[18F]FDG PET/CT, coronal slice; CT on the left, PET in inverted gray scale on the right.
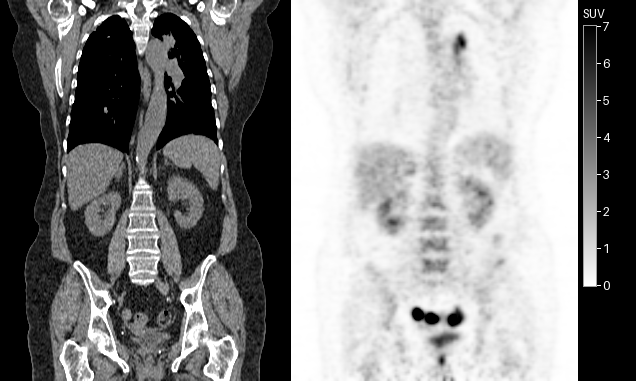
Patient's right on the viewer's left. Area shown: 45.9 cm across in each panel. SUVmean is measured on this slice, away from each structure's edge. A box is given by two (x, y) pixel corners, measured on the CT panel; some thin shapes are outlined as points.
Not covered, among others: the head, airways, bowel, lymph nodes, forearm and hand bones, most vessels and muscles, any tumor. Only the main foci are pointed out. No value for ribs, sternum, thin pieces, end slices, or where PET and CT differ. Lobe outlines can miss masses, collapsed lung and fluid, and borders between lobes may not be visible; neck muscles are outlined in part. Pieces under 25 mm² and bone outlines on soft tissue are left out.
The plane lies in the back part of the trunk.
| Structure | Location | Uptake |
|---|---|---|
| left adrenal gland | (164, 160)-(168, 164) | - |
| right adrenal gland | (115, 161)-(125, 179) | - |
| urinary bladder | (145, 330)-(169, 342) | peak SUV 5.8 in this picture |
| left kidney | (167, 176)-(202, 228) | SUVmean 2.7, above the liver |
| right kidney | (84, 191)-(120, 235) | SUVmean 2.9, above the liver |
| liver | (67, 143)-(122, 209) | SUVmean 2.0 |
| left lower lobe | (156, 77)-(216, 147) | SUVmean 0.4, well below the liver |
| right lower lobe | (67, 60)-(139, 151) | SUVmean 0.4, well below the liver |
| left upper lobe | (151, 13)-(207, 80) | SUVmean 0.3, well below the liver |
| right upper lobe | (76, 15)-(135, 93) | SUVmean 0.3, well below the liver |
| spleen | (163, 133)-(218, 189) | SUVmean 1.7, similar to the liver |
| aorta | (136, 39)-(167, 168) | SUVmean 1.3, below the liver |
| left iliac vein | (154, 278)-(168, 292) | - |
| pulmonary artery | (164, 60)-(182, 85) | SUVmean 1.1, below the liver |
| left gluteus medius | (206, 263)-(241, 333) | SUVmean 0.6 |
| right gluteus medius | (51, 267)-(80, 344) | SUVmean 0.6 |
| left gluteus minimus | outline (205, 285) (211, 309) (218, 324) (221, 325) (221, 333) (217, 333) (210, 326) (203, 309) (201, 298) (202, 289) | SUVmean 0.5 |
| right gluteus minimus | (69, 293)-(90, 339) | SUVmean 0.6 |
| left psoas | (158, 214)-(180, 279) | SUVmean 0.9 |
| left iliacus | (184, 268)-(199, 286) | - |
| right psoas | (107, 214)-(125, 277) | SUVmean 0.9 |
| right iliacus | (92, 274)-(106, 288) | - |
| left ilium, acetabulum and ischium | outline (207, 255) (214, 255) (215, 260) (211, 263) (204, 276) (200, 293) (206, 329) (200, 332) (197, 346) (186, 356) (181, 357) (176, 371) (172, 371) (173, 358) (177, 358) (181, 354) (184, 325) (187, 318) (187, 312) (180, 299) (181, 293) (184, 289) (190, 289) (199, 281) (203, 261) | SUVmean 1.3 |
| right ilium, acetabulum and ischium | outline (74, 261) (78, 261) (88, 270) (92, 286) (97, 291) (106, 291) (106, 296) (110, 300) (105, 313) (106, 324) (110, 328) (117, 356) (127, 364) (127, 371) (125, 372) (115, 359) (100, 352) (97, 343) (93, 342) (89, 337) (91, 300) (81, 274) (73, 266) | SUVmean 1.3 |
| sacrum | (132, 280)-(153, 284) | - |
| left clavicle | (189, 0)-(196, 3) | - |
| right clavicle | (82, 0)-(94, 8) | - |
| left femur | (194, 328)-(237, 380) | SUVmean 1.0 |
| right femur | (59, 340)-(95, 380) | SUVmean 1.1 |
| left humerus | (211, 0)-(236, 18) | SUVmean 0.9 |
| right humerus | (48, 0)-(70, 22) | SUVmean 0.9 |
| left scapula | (210, 9)-(224, 25) and (197, 0)-(204, 10) | SUVmean 1.1 |
| right scapula | (57, 13)-(73, 38) and (55, 58)-(62, 95) and (78, 4)-(84, 14) | SUVmean 1.4 |
| vertebrae (parts of 10 levels) | (143, 0)-(147, 1) and (143, 0)-(161, 10) and (118, 2)-(135, 10) and (128, 9)-(150, 27) and (134, 28)-(148, 38) and (136, 39)-(146, 52) and (135, 180)-(148, 187) and (130, 191)-(153, 209) and (126, 214)-(157, 232) and (126, 235)-(158, 252) and (126, 257)-(158, 275) | SUVmean 2.7 |
| right ribs | (119, 11)-(127, 16) and (95, 15)-(105, 23) and (81, 34)-(87, 42) and (76, 51)-(80, 59) and (73, 66)-(77, 74) and (71, 79)-(75, 87) and (69, 96)-(73, 104) and (67, 114)-(69, 123) and (64, 139)-(66, 151) and (62, 167)-(64, 175) | - |
| left ribs | (150, 11)-(156, 18) and (181, 17)-(190, 23) and (197, 36)-(202, 44) and (203, 53)-(207, 61) and (207, 69)-(211, 76) and (210, 84)-(215, 93) and (212, 99)-(216, 108) and (216, 118)-(218, 127) and (219, 139)-(221, 149) and (220, 165)-(223, 170) | - |
Increased uptake in or close to the left kidney lies at (187, 191)-(193, 194); peak SUV 4.6 in this picture. Increased uptake in or close to the right kidney lies at (92, 201)-(97, 207) and (97, 220)-(105, 224); highest among them: peak SUV 5.3 in this picture.
A focus of increased uptake lies in the chest, left of the midline, next to the left upper lobe and the aorta, at (164, 34)-(174, 53); peak above SUV 7, the top of the scale.
Further areas of uptake in the abdomen or pelvis: (120, 308)-(149, 324), (155, 310)-(171, 326) and (148, 357)-(152, 365); highest among them: peak above SUV 7, the top of the scale.